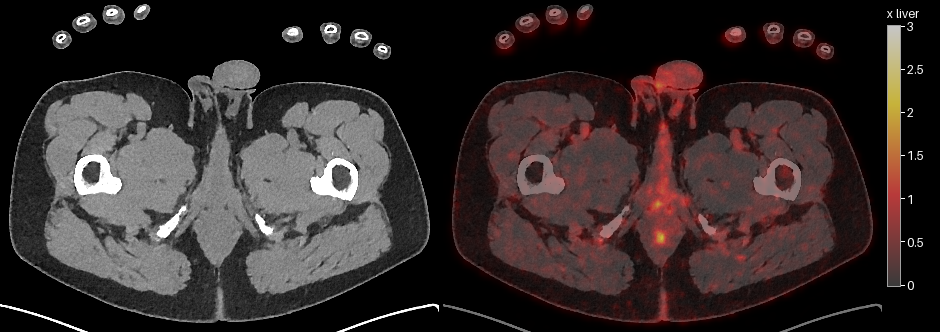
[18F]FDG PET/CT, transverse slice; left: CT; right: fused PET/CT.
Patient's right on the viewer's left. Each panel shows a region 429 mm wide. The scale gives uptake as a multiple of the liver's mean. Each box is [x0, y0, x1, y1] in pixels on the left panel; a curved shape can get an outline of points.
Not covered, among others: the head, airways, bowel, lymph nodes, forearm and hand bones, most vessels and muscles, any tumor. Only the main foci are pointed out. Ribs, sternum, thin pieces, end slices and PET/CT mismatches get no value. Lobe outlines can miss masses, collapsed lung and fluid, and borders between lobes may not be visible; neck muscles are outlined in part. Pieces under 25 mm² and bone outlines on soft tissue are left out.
Pelvis.
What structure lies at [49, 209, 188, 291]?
Right gluteus maximus, about 0.2 x liver.
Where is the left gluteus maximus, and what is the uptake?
At [251, 211, 385, 291]; about 0.2 x liver.
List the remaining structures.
Left ischiopubic ramus and ischium: [256, 216, 271, 233]
Right ischiopubic ramus and ischium: [158, 214, 178, 235]
Right femur: [73, 153, 120, 193]; about 0.2 x liver
Left femur: [312, 156, 358, 199]; about 0.3 x liver